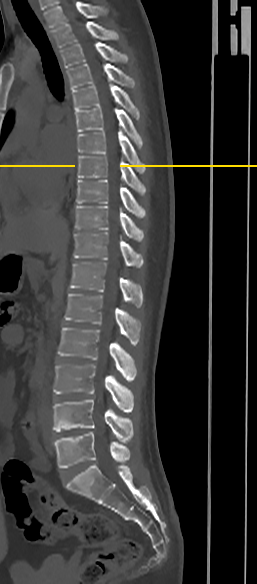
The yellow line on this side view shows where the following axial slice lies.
The line crosses the T8 vertebral body.
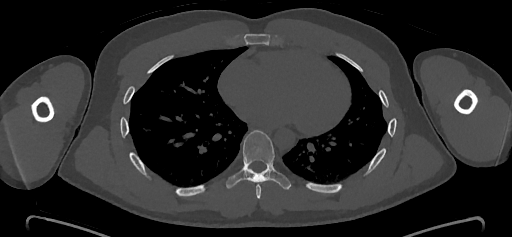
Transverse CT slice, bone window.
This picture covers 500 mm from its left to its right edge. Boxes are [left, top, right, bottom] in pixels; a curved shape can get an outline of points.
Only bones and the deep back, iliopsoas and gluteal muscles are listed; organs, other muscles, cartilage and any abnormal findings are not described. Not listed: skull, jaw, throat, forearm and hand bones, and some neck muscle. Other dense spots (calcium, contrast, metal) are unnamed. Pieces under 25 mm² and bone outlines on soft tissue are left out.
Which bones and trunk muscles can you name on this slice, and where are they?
The part of T7 is at [256, 185, 260, 198]. T8 vertebra: [227, 130, 289, 189]. Left 4th rib at [334, 53, 362, 70]. The left 5th rib is at [378, 90, 388, 106]. Left 6th rib: [388, 117, 396, 135]. The left 7th rib is at [366, 148, 385, 173]. Left 8th rib: [305, 183, 344, 192]. Right 4th rib: [147, 54, 174, 72]. Right 5th rib: [123, 85, 134, 103]. The right 6th rib is at [120, 116, 128, 136]. Right 7th rib: [129, 151, 148, 176]. Right 8th rib: [174, 185, 207, 196]. Sternum: [242, 34, 271, 44]. Left humerus: [454, 89, 478, 114]. The right humerus is at [30, 96, 54, 123]. Left deep back muscles at [263, 184, 308, 209]. Right deep back muscles at [206, 182, 253, 210].